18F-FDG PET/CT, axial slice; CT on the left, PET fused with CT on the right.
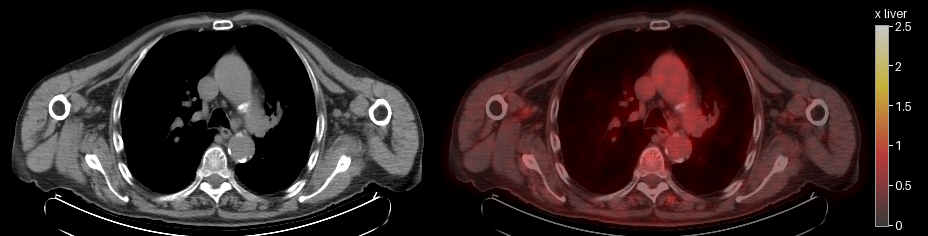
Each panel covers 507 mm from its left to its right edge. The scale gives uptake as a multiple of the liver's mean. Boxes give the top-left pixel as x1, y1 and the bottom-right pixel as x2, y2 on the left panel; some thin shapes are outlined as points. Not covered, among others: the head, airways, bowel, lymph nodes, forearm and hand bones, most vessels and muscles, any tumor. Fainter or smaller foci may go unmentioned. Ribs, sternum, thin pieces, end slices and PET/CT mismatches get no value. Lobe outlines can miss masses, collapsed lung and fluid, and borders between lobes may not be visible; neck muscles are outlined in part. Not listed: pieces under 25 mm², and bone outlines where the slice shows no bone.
The slice passes through the chest.
Left lower lobe x1=236 y1=141 x2=306 y2=191: mean uptake 0.2 times the liver's. The right lower lobe is at outline 208,132 212,134 210,143 203,149 193,176 184,185 171,191 158,191 143,184, mean uptake 0.2 times the liver's. The left upper lobe is at x1=234 y1=27 x2=315 y2=154, mean uptake 0.2 times the liver's. Right upper lobe, x1=121 y1=31 x2=233 y2=182, mean uptake 0.2 times the liver's. The aorta is at x1=215 y1=55 x2=251 y2=102 and x1=229 y1=134 x2=255 y2=161, mean uptake 0.7 times the liver's. Pulmonary artery: x1=251 y1=117 x2=260 y2=127. Left deep back muscles x1=221 y1=193 x2=249 y2=210: mean uptake 0.5 times the liver's. Right deep back muscles x1=181 y1=193 x2=211 y2=209: mean uptake 0.4 times the liver's. The left humerus is at x1=369 y1=99 x2=390 y2=125, mean uptake 0.2 times the liver's. Right humerus, x1=49 y1=94 x2=69 y2=119, mean uptake 0.2 times the liver's. Left scapula: outline 344,155 350,159 348,166 344,170 337,172 320,191 300,200 301,196 314,193 325,183 340,158. The right scapula is at outline 87,154 94,154 97,157 111,186 121,196 125,196 126,200 120,198 111,190 104,174 100,170 88,164 86,160. The sternum is at x1=213 y1=20 x2=232 y2=29. Vertebrae (parts of two levels), x1=201 y1=147 x2=228 y2=177 and x1=202 y1=183 x2=209 y2=186 and x1=221 y1=183 x2=228 y2=186 and x1=200 y1=185 x2=230 y2=201, mean uptake 0.7 times the liver's. Right ribs: x1=130 y1=43 x2=152 y2=72 and x1=114 y1=99 x2=120 y2=120 and x1=114 y1=135 x2=122 y2=152 and x1=119 y1=164 x2=131 y2=184 and x1=164 y1=174 x2=201 y2=198. Left ribs: x1=295 y1=48 x2=317 y2=92 and x1=316 y1=118 x2=323 y2=140 and x1=308 y1=152 x2=317 y2=169 and x1=231 y1=179 x2=239 y2=190 and x1=287 y1=181 x2=304 y2=197.